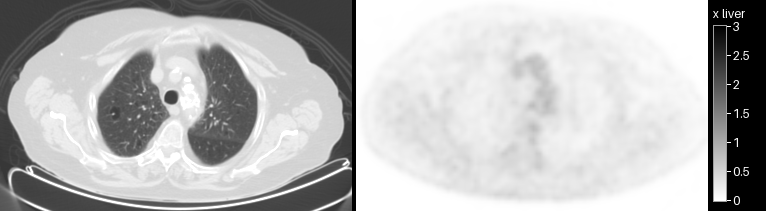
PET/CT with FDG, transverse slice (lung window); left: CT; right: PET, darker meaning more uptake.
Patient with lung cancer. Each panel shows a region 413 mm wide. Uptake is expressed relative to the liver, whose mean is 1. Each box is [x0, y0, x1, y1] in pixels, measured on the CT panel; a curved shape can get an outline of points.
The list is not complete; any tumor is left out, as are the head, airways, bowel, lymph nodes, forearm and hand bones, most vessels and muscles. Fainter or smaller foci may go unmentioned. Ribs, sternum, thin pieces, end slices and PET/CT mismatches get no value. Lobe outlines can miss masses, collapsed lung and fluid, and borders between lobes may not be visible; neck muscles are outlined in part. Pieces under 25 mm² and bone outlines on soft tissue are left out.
Chest.
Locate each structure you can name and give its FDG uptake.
Outlined structures:
- Left lower lobe: [187, 134, 244, 165]; mean uptake 0.2 times the liver's
- Left upper lobe: [187, 43, 257, 142]; mean uptake 0.2 times the liver's
- Right upper lobe: [96, 49, 168, 156]; mean uptake 0.2 times the liver's
- Aorta: [189, 103, 195, 111]
- Left deep back muscles: [171, 163, 191, 178]; mean uptake 0.4 times the liver's
- Right deep back muscles: [138, 161, 162, 177]; mean uptake 0.4 times the liver's
- Left scapula: outline 286,130 295,130 297,132 295,134 285,134 281,138 277,147 258,162 258,172 242,170 232,174 233,170 252,164 273,149 277,145 282,132
- Right scapula: outline 51,112 64,115 65,127 70,136 85,153 94,158 102,159 104,165 93,160 82,162 80,160 82,157 80,148 66,133 63,121 60,118 52,117
- Sternum: [164, 29, 194, 44]
- Vertebrae (parts of two levels): [158, 122, 182, 147] and [139, 150, 162, 165] and [171, 153, 178, 156] and [158, 156, 179, 169]; mean uptake 0.5 times the liver's
- Right ribs: [103, 67, 117, 83] and [90, 94, 94, 110] and [88, 118, 96, 139] and [145, 142, 156, 155] and [105, 153, 143, 163]
- Left ribs: [233, 52, 248, 75] and [258, 87, 264, 99] and [253, 113, 263, 143] and outline 182,150 188,159 197,166 218,169 212,172 193,170 182,158